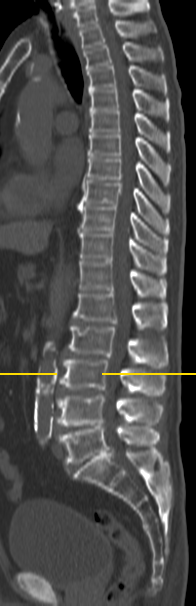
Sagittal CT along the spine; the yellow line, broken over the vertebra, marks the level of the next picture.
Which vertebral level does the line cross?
Level: L3.
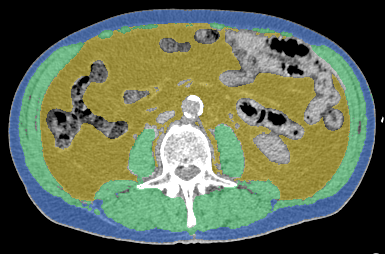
Transverse CT slice, soft-tissue window, with three tissues tinted.
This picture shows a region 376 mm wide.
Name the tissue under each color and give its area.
Green: skeletal muscle, 146 cm²
Blue: subcutaneous fat, 106 cm²
Yellow: visceral fat, 252 cm²